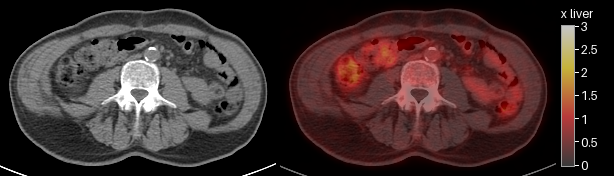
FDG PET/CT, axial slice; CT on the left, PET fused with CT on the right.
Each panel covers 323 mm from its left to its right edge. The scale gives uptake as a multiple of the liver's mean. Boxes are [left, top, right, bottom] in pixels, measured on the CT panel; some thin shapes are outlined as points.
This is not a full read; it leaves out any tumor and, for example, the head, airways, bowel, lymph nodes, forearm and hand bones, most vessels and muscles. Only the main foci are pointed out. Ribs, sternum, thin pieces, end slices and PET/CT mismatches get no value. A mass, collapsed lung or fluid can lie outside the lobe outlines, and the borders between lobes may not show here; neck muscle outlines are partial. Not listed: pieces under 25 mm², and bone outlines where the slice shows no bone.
Abdomen.
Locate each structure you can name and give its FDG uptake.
| Structure | Location | Uptake |
|---|---|---|
| aorta | [144, 46, 159, 59] | - |
| left deep back muscles | [142, 112, 186, 149] | mean uptake 0.3 times the liver's |
| right deep back muscles | [89, 108, 131, 147] | mean uptake 0.3 times the liver's |
| left psoas | [161, 69, 186, 107] | mean uptake 0.3 times the liver's |
| right psoas | [85, 69, 118, 103] | mean uptake 0.3 times the liver's |
| vertebrae (parts of two levels) | outline 139,60 156,67 157,93 175,106 159,104 153,109 147,100 140,105 137,115 132,100 128,100 121,108 115,100 103,103 121,89 123,67 129,62 and [143, 102, 150, 111] and [125, 103, 130, 109] | mean uptake 0.7 times the liver's |